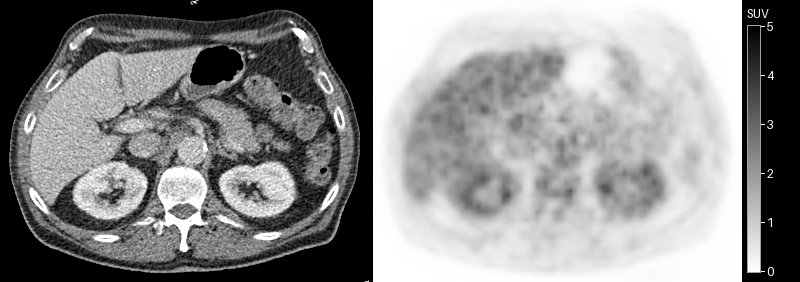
18F-FDG PET/CT, transverse slice; left: CT; right: PET, darker meaning more uptake.
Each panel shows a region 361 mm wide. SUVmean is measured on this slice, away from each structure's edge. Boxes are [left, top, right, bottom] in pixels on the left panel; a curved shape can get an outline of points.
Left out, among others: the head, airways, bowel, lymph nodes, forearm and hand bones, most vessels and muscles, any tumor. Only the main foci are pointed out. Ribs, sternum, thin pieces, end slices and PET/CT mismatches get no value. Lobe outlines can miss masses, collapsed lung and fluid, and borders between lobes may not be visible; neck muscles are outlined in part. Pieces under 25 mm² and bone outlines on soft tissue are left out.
The slice passes through the abdomen.
| Structure | Location | Uptake |
|---|---|---|
| left adrenal gland | [216, 141, 236, 160] | - |
| left kidney | [219, 162, 295, 217] | SUVmean 2.3 |
| right kidney | [72, 162, 147, 218] | SUVmean 2.4 |
| liver | [29, 45, 202, 204] and [153, 110, 165, 116] | SUVmean 2.2 |
| pancreas | [200, 99, 259, 152] | SUVmean 1.4 |
| stomach | [180, 45, 245, 100] | SUVmean 0.4 |
| aorta | [177, 136, 207, 164] | SUVmean 2.1 |
| inferior vena cava | [128, 133, 159, 156] | SUVmean 1.5 |
| portal and splenic vein | [116, 117, 145, 132] and [228, 142, 244, 152] | SUVmean 1.7 |
| left deep back muscles | [189, 224, 255, 257] | SUVmean 0.7 |
| right deep back muscles | [111, 228, 178, 258] | SUVmean 0.6 |
| left psoas | [209, 194, 216, 207] | - |
| right psoas | [148, 199, 156, 210] | - |
| vertebra | [154, 167, 208, 250] | SUVmean 2.0 |
| right ribs | [46, 73, 61, 90] and [25, 114, 35, 132] and [29, 190, 47, 213] and [139, 220, 149, 223] and [96, 236, 118, 241] | - |
| left ribs | [319, 73, 332, 93] and [334, 108, 344, 129] and [320, 185, 338, 210] and [254, 233, 279, 238] | - |